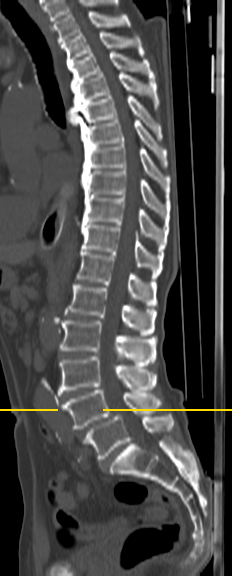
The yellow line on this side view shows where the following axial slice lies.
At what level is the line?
The slice is at L4.
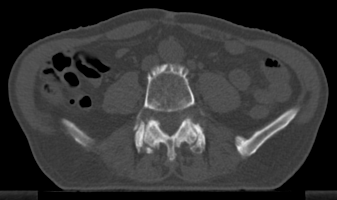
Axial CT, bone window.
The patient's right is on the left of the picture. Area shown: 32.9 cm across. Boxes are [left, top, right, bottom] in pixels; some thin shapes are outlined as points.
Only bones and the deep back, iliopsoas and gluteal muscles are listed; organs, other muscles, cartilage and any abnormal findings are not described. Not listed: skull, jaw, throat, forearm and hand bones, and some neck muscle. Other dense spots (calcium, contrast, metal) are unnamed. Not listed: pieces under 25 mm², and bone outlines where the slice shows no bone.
Structures:
- L4 vertebra: [144, 65, 193, 112] and [141, 119, 197, 159]
- Part of L5: [191, 123, 204, 153] and [136, 123, 146, 150]
- Left ilium: outline 293,106 298,106 294,118 268,136 255,152 242,158 236,147 236,137 247,139
- Right ilium: [62, 119, 93, 147]
- Left deep back muscles: [181, 139, 233, 179]
- Right deep back muscles: [104, 136, 164, 179]
- Left psoas: [199, 73, 238, 110]
- Right psoas: [104, 73, 140, 113]